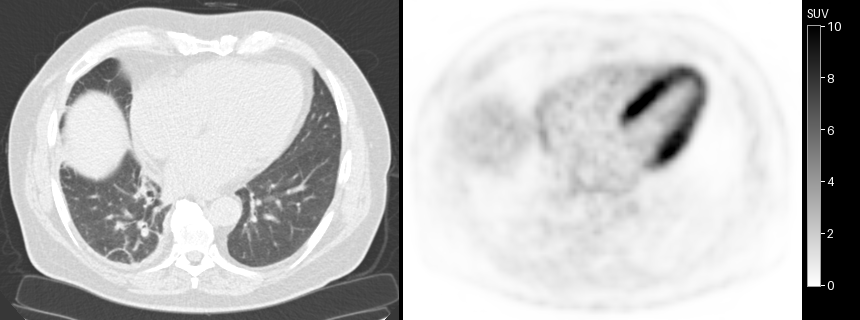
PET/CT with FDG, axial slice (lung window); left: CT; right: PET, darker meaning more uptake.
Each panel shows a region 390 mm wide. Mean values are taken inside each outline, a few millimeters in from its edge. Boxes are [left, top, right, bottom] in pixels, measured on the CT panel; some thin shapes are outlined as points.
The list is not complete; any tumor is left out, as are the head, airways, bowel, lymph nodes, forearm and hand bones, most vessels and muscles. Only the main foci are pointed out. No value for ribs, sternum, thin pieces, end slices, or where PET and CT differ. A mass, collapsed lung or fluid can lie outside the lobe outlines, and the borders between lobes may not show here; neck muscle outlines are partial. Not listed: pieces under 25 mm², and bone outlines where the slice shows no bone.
Level of the lung bases and upper abdomen.
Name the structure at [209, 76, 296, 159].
Left ventricle, SUVmean about 3.5.
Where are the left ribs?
Outline 326,69 331,72 343,100 345,109 345,121 343,123 338,113 334,90 327,75 328,72 331,72 and [338, 153, 349, 182] and outline 329,214 331,214 331,217 320,238 309,252 292,266 307,249 310,238 and outline 213,245 226,262 250,273 236,273 215,262 210,253.
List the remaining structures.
Right ventricle: [175, 60, 271, 119]; SUVmean about 2.2
Left upper lobe: outline 312,70 319,74 336,105 340,149 315,147 264,172 286,150 309,112 314,95; SUVmean about 0.2
Right atrium: [130, 85, 200, 156]; SUVmean about 1.8
Left lower lobe: [227, 148, 340, 266]; SUVmean about 0.5
Sternum: [191, 38, 224, 53]
Left atrium: [167, 136, 243, 189]; SUVmean about 1.6
Right lower lobe: [60, 151, 169, 266]; SUVmean about 0.6
Liver: [67, 97, 125, 175]; SUVmean about 2.0
Right deep back muscles: [140, 270, 189, 290]; SUVmean about 0.9
Vertebrae (parts of three levels): [177, 200, 185, 207] and [172, 200, 211, 233] and [178, 256, 186, 262] and [203, 257, 211, 262] and [175, 262, 212, 275] and [192, 277, 197, 287]
Myocardium: outline 272,66 288,66 299,74 303,83 302,109 282,149 268,161 247,167 244,160 270,144 294,107 297,98 294,79 288,75 270,76 228,115 211,124 207,124 207,119 233,91; SUVmean about 8.1
Right middle lobe: outline 110,57 122,62 131,80 129,138 123,116 108,95 89,92 71,105 66,104 76,80 and [60, 114, 65, 132]; SUVmean about 0.4
Right ribs: outline 88,53 94,61 71,81 67,82 67,76 74,65 and [49, 113, 55, 146] and outline 52,182 59,191 74,240 59,213 and [146, 246, 177, 271]
Aorta: [209, 196, 240, 226]; SUVmean about 1.6
Left deep back muscles: [201, 271, 246, 290]; SUVmean about 0.8